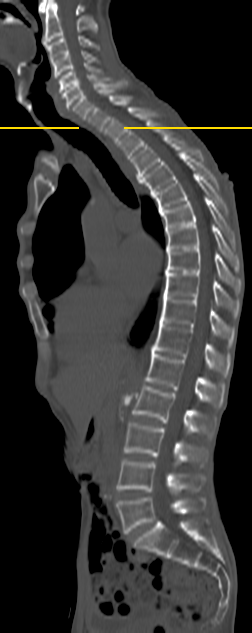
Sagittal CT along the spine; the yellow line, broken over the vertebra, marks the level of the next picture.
Level: T2.
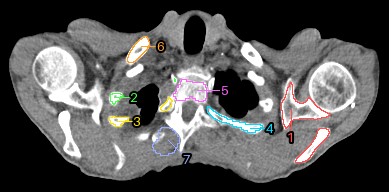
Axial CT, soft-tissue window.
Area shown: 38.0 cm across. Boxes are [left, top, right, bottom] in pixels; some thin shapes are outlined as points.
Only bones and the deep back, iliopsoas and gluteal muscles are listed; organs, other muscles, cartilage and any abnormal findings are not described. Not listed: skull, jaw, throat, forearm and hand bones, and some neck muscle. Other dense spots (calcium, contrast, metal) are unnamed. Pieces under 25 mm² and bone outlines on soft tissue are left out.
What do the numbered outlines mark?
1: left scapula
2: right 2nd rib
3: right 3rd rib
4: left 3rd rib
5: T2 vertebra
6: right clavicle
7: right deep back muscles
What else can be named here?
Part of T1: [178, 67, 209, 78]
Part of T3: outline 176,102 180,102 180,116 184,122 191,121 196,110 202,107 217,127 201,124 186,137 183,146 180,133 164,120 175,109
Part of T4: [153, 133, 157, 140]
Left 1st rib: [247, 71, 263, 84]
Left 2nd rib: [260, 99, 271, 110] and [208, 79, 212, 88]
Right 1st rib: [127, 65, 142, 76]
Right 4th rib: [143, 132, 149, 138]
Left clavicle: [241, 42, 261, 66]
Left humerus: [309, 62, 355, 113]
Right humerus: [33, 47, 76, 92]
Right scapula: outline 74,82 84,93 96,87 102,94 97,123 89,116 91,108 75,108 71,112 69,125 81,155 79,158 64,149 66,136 58,119 64,106 48,96 48,93 62,91 and [114, 147, 123, 161]
Left deep back muscles: [189, 127, 217, 152]